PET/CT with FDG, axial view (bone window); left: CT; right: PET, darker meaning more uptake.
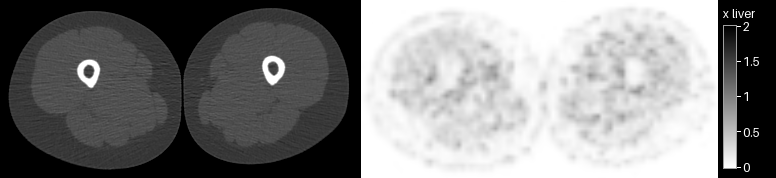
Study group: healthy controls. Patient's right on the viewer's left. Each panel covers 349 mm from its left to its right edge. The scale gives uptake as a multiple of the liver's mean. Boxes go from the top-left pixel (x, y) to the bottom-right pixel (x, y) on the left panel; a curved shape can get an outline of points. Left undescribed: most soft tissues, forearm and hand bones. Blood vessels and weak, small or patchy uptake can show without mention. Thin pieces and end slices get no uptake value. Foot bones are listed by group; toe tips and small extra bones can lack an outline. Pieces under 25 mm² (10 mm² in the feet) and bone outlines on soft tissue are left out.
The slice passes through the thighs.
Structures:
- Left femur: (261, 54) to (285, 85); mean uptake 0.1 times the liver's
- Right femur: (76, 58) to (100, 88); mean uptake 0.1 times the liver's